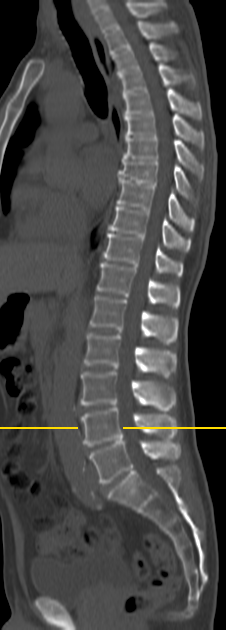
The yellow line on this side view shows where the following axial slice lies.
Level: L4.
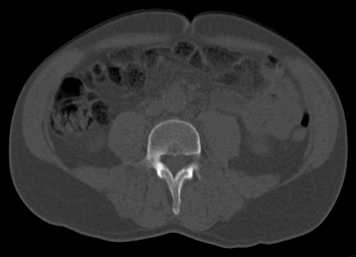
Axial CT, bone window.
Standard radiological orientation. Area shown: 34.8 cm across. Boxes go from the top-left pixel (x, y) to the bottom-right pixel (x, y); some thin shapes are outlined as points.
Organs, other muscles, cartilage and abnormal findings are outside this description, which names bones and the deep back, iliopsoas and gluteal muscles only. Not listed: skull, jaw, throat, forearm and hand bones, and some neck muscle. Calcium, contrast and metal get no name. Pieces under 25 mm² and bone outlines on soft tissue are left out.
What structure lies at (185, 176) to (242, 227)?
Left paraspinal muscles.
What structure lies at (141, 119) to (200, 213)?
L4.
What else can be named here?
Part of L5: (195, 167) to (200, 178)
Right paraspinal muscles: (108, 174) to (168, 224)
Left psoas muscle: (201, 111) to (237, 161)
Right psoas muscle: (109, 113) to (145, 156)